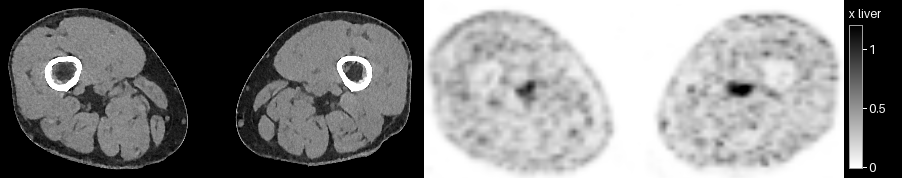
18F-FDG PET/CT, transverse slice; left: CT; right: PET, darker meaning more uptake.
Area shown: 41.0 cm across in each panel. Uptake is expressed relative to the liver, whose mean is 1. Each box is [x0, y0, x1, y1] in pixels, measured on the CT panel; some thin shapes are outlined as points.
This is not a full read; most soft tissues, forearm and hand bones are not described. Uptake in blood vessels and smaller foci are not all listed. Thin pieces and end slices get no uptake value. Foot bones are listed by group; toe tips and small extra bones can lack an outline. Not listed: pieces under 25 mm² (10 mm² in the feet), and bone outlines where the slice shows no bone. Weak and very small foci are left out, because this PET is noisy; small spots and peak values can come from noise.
The slice passes through the thighs.
[{"structure": "left femur", "location": "[337, 55, 373, 91]", "uptake": "mean uptake 0.1 times the liver's"}, {"structure": "right femur", "location": "[45, 55, 81, 89]", "uptake": "mean uptake 0.2 times the liver's"}]